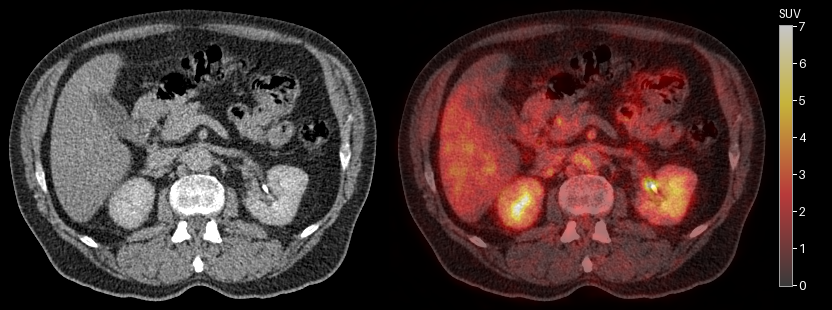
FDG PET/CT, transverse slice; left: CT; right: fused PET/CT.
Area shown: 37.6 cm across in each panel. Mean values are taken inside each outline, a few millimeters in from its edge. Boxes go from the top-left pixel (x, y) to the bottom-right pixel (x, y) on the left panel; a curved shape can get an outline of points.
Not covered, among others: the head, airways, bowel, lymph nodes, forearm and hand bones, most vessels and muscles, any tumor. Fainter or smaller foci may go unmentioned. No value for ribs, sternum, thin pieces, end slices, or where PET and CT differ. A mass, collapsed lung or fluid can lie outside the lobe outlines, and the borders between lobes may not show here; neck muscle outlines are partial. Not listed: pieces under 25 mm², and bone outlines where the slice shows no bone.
Abdomen.
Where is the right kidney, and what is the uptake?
At (108, 178) to (154, 227); mean SUV 4.1.
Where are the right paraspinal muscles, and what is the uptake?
At (122, 238) to (191, 281); mean SUV 0.7.
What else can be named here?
Left paraspinal muscles: (207, 235) to (278, 278); mean SUV 0.8
Vertebrae (parts of two levels): (170, 175) to (223, 214) and (207, 219) to (221, 241) and (172, 221) to (186, 241) and (179, 230) to (189, 240) and (204, 230) to (212, 240) and (193, 258) to (201, 271); mean SUV 1.8
Liver: (50, 53) to (131, 221); mean SUV 2.2
Left ribs: (339, 140) to (349, 167) and (302, 224) to (318, 235)
Left kidney: (244, 165) to (308, 224); mean SUV 3.3
Right ribs: (35, 161) to (46, 189) and (81, 236) to (95, 246)
IVC: (147, 148) to (175, 167); mean SUV 2.1
Right psoas muscle: (158, 190) to (171, 221)
Aorta: (185, 147) to (212, 170); mean SUV 2.6
Gallbladder: (90, 93) to (129, 135); mean SUV 1.0
Left psoas muscle: (225, 188) to (235, 217)
Stomach with its contents: (138, 71) to (197, 112); mean SUV 1.2
Pancreas: (161, 102) to (201, 140); mean SUV 1.6
Portal or splenic vein: (172, 115) to (226, 137)
Increased uptake in or close to the left kidney lies at (255, 178) to (269, 192), (274, 198) to (281, 208) and (278, 181) to (293, 205); highest among them: peak above the display maximum of SUV 7. Increased uptake in or close to the right kidney lies at (120, 188) to (142, 221); peak above the display maximum of SUV 7.